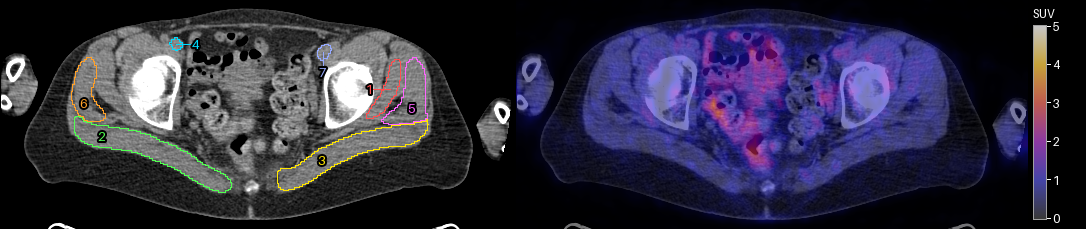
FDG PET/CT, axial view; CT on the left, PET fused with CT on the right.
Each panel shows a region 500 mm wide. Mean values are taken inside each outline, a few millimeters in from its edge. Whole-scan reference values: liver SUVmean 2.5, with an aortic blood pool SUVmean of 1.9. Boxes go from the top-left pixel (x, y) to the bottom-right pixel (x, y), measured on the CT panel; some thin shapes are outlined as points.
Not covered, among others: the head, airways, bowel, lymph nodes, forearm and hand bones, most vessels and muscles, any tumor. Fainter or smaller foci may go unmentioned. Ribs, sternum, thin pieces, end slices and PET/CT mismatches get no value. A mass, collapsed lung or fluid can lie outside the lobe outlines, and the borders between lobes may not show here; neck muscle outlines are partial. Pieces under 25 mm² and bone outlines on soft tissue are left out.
The slice passes through the pelvis.
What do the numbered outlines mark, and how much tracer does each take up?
1: left gluteus minimus, SUVmean about 0.9
2: right gluteus maximus, SUVmean about 0.7
3: left gluteus maximus, SUVmean about 0.7
4: right external iliac or femoral vein
5: left gluteus medius, SUVmean about 0.7
6: right gluteus medius, SUVmean about 0.7
7: left external iliac or femoral vein
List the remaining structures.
Right external iliac or femoral artery: (160, 34) to (168, 41)
Right gluteus minimus: outline (107, 67) (110, 68) (114, 87) (128, 102) (134, 116) (115, 109) (98, 92); SUVmean about 0.9
Left iliopsoas: (328, 36) to (380, 61); SUVmean about 1.1
Right iliopsoas: (124, 31) to (173, 55); SUVmean about 0.9
Left ilium and acetabulum: (324, 61) to (373, 127); SUVmean about 1.0
Right ilium and acetabulum: (131, 56) to (180, 129); SUVmean about 0.9
Coccyx or lowest sacrum: (247, 179) to (256, 191)
Right femur: (129, 66) to (165, 100); SUVmean about 0.7